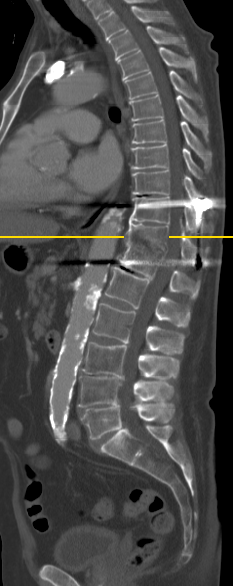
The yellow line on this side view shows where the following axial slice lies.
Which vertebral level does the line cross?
The line crosses the T11 vertebral body.
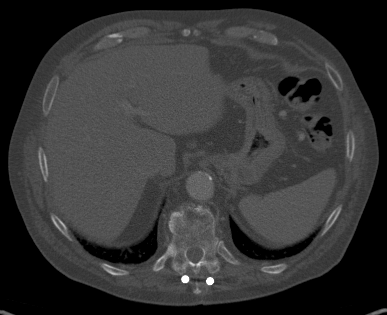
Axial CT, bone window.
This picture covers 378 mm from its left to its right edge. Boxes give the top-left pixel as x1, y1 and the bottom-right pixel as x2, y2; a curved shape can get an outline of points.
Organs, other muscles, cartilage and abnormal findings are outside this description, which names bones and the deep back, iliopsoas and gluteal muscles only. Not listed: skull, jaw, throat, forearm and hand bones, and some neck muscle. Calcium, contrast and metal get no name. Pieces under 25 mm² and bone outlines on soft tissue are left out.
Structures:
Part of T10: x1=194 y1=284 x2=199 y2=292
T11: x1=168 y1=206 x2=218 y2=272
Left rib 7: x1=325 y1=64 x2=341 y2=89
Left rib 8: x1=347 y1=132 x2=353 y2=162
Left rib 9: x1=321 y1=206 x2=340 y2=236
Left rib 10: x1=260 y1=264 x2=284 y2=272
Left rib 11: x1=218 y1=242 x2=236 y2=263
Right rib 7: x1=42 y1=76 x2=58 y2=115
Right rib 8: x1=39 y1=149 x2=47 y2=182
Right rib 9: x1=51 y1=215 x2=72 y2=240
Right rib 10: x1=102 y1=264 x2=129 y2=274
Right rib 11: x1=154 y1=250 x2=170 y2=270
Left paraspinal muscles: x1=220 y1=266 x2=256 y2=283
Right paraspinal muscles: x1=135 y1=271 x2=183 y2=291